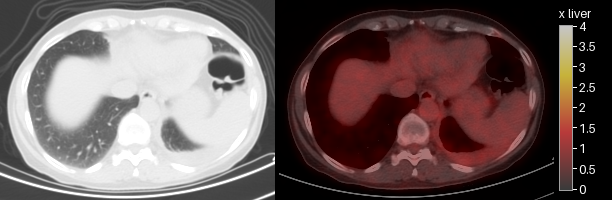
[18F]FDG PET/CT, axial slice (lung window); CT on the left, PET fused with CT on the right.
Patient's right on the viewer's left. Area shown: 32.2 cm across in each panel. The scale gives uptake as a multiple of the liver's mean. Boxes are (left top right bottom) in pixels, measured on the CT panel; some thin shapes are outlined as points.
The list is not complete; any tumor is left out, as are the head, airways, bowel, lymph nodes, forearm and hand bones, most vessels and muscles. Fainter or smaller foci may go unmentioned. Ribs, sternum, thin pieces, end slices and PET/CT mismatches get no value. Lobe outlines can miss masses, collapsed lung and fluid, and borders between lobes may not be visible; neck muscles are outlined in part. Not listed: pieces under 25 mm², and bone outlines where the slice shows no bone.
Lower chest and upper abdomen.
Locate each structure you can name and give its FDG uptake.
[{"structure": "liver", "location": "(55 62 96 114)", "uptake": "here 0.9 times the whole liver's mean"}, {"structure": "left lower lobe", "location": "(161 116 202 152)"}, {"structure": "right lower lobe", "location": "(27 56 138 168)", "uptake": "mean uptake 0.4 times the liver's"}, {"structure": "right middle lobe", "location": "(42 29 109 59)", "uptake": "mean uptake 0.3 times the liver's"}, {"structure": "left upper lobe", "location": "(208 37 238 54)"}, {"structure": "spleen", "location": "(184 93 242 140)", "uptake": "mean uptake 0.7 times the liver's"}, {"structure": "stomach", "location": "(178 88 209 119)"}, {"structure": "myocardium", "location": "(183 36 207 69)"}, {"structure": "right ventricle", "location": "(135 40 189 70)"}, {"structure": "aorta", "location": "(139 101 159 120)", "uptake": "mean uptake 0.9 times the liver's"}, {"structure": "inferior vena cava", "location": "(111 80 136 97)", "uptake": "mean uptake 0.8 times the liver's"}, {"structure": "left deep back muscles", "location": "(140 162 177 180)", "uptake": "mean uptake 0.4 times the liver's"}, {"structure": "right deep back muscles", "location": "(95 162 131 179)", "uptake": "mean uptake 0.4 times the liver's"}, {"structure": "vertebrae (parts of three levels)", "location": "(125 114 144 123) and (118 127 148 144) and (113 150 156 165) and (133 170 137 175)"}, {"structure": "right ribs", "location": "(42 35 61 49) and (22 73 29 92) and (25 112 32 134) and (44 154 73 172) and (87 163 102 172)"}, {"structure": "left ribs", "location": "(211 28 218 35) and (241 49 251 65) and (250 90 255 108) and (222 131 245 156) and (171 163 193 171)"}]